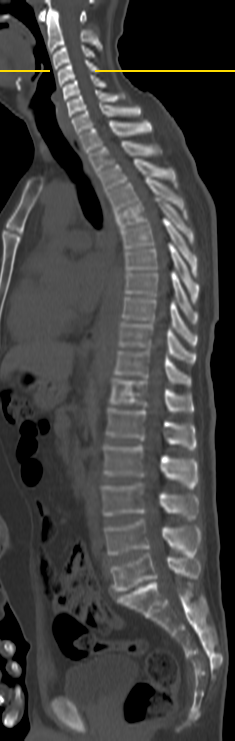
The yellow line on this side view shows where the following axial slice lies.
The slice is at C4.
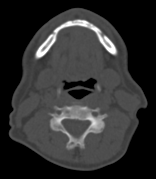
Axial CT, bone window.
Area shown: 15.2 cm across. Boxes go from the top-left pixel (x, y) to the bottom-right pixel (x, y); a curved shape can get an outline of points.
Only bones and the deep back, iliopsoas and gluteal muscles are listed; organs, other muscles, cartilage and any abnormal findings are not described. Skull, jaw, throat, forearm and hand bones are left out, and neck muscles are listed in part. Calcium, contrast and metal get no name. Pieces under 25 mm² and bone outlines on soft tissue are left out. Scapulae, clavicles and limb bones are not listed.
The C4 vertebra is at (51, 105) to (107, 149).